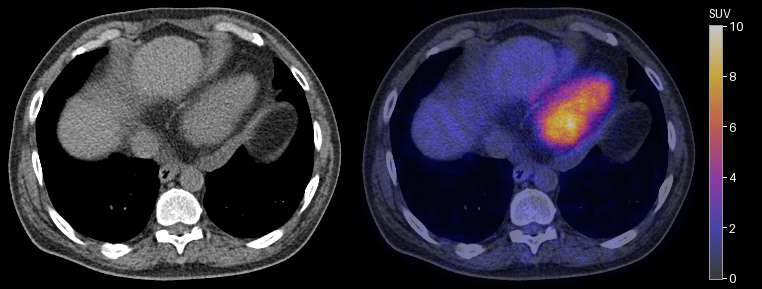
PET/CT with FDG, axial slice; CT on the left, PET fused with CT on the right.
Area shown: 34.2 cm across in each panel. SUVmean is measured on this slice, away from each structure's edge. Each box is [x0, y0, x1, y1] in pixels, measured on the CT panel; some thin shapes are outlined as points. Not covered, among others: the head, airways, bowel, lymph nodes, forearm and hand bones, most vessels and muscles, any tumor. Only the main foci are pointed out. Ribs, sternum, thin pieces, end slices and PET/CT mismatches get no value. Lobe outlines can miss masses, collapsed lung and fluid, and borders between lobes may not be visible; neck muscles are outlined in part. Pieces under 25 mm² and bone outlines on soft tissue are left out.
Level of the lung bases and upper abdomen.
Liver [56, 36, 204, 159]: SUVmean 1.7. Left lower lobe, [203, 88, 313, 236], SUVmean 0.5. The right lower lobe is at [37, 102, 159, 241], SUVmean 0.4. The right middle lobe is at outline 89,51 96,51 99,55 78,86 61,101 42,106 46,93 66,65, SUVmean 0.4. Left upper lobe: [274, 59, 301, 89]. The stomach is at [199, 48, 216, 70]. Myocardium [186, 74, 256, 141]: SUVmean 7.4. Aorta, [179, 167, 204, 190], SUVmean 1.2. The inferior vena cava is at [133, 131, 159, 156], SUVmean 1.2. Left deep back muscles [186, 240, 241, 263]: SUVmean 0.9. The right deep back muscles are at [126, 244, 175, 266], SUVmean 0.9. Vertebrae (parts of two levels) [157, 190, 199, 224] and outline 197,230 201,230 201,236 190,239 182,248 181,253 170,241 157,239 157,234 181,237 and [157, 230, 165, 233]: SUVmean 1.3. Right ribs at [29, 90, 42, 119] and [33, 150, 41, 182] and [48, 208, 82, 243] and [102, 244, 129, 258]. Left ribs: [291, 67, 307, 89] and [314, 120, 321, 147] and [302, 174, 318, 210] and [248, 230, 282, 247].